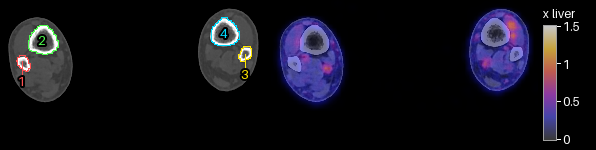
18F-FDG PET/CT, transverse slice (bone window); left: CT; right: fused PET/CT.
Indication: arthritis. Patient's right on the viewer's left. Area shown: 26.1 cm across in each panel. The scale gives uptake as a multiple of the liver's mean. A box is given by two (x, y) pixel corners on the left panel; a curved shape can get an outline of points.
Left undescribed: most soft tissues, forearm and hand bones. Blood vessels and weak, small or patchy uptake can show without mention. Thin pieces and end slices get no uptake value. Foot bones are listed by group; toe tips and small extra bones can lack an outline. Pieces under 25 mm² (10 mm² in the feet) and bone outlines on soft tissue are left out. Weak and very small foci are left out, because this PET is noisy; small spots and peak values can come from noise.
The slice passes through the lower legs.
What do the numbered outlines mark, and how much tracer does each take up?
1: right fibula
2: right tibia, mean uptake 0.1 times the liver's
3: left fibula
4: left tibia, mean uptake 0.1 times the liver's